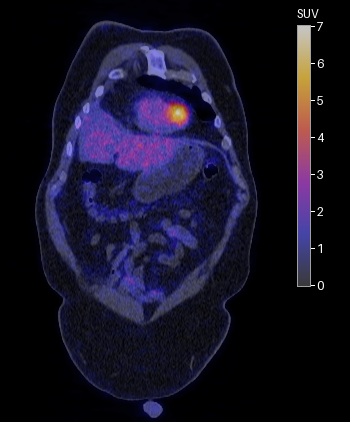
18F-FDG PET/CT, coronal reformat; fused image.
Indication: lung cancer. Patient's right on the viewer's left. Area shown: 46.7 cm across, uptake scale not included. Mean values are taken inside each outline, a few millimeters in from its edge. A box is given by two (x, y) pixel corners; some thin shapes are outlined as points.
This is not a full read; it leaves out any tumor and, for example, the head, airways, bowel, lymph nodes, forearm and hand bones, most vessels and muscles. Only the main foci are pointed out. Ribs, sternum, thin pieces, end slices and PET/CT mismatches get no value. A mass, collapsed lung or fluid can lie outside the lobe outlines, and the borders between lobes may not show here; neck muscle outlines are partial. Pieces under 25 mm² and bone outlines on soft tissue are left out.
The plane lies in the front part of the trunk.
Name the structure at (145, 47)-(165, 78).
Sternum.
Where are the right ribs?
At (108, 69)-(121, 78) and (95, 86)-(102, 97) and (82, 103)-(88, 112) and (75, 116)-(79, 127) and (67, 141)-(70, 153).
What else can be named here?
Myocardium: (176, 111)-(188, 128); peak SUV 6.8 in this picture
Left upper lobe: outline (142, 77) (157, 77) (166, 84) (180, 84) (184, 88) (188, 88) (190, 92) (193, 88) (196, 88) (201, 100) (209, 105) (213, 113) (212, 119) (202, 119) (195, 110) (192, 101) (186, 100) (175, 91) (165, 87) (159, 89) (139, 82) (138, 79)
Left ribs: (193, 75)-(194, 82) and (203, 94)-(210, 102) and (214, 116)-(219, 127)
Stomach: (133, 143)-(204, 202); SUVmean 0.7
Right ventricle: (136, 96)-(177, 134); SUVmean 2.2
Liver: (77, 109)-(184, 170); SUVmean 2.0